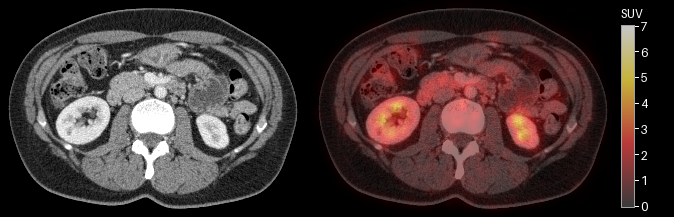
FDG PET/CT, axial slice; left: CT; right: fused PET/CT.
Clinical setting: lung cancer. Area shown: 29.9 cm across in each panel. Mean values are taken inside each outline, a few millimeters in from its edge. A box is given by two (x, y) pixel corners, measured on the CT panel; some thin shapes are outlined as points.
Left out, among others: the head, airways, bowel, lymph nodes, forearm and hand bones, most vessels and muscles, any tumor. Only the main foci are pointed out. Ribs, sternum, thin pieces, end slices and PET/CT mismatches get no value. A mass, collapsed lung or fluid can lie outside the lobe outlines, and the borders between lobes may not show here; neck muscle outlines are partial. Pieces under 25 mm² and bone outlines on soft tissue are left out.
The slice passes through the abdomen.
Left kidney, (196, 114)-(229, 148), SUVmean 3.4. The right kidney is at (56, 97)-(109, 143), SUVmean 2.9. Pancreas (112, 72)-(143, 88): SUVmean 2.1. Stomach at (135, 44)-(181, 66). Aorta at (155, 86)-(166, 97). Inferior vena cava: (124, 87)-(143, 102). The left deep back muscles are at (158, 154)-(214, 191), SUVmean 0.6. Right deep back muscles (84, 152)-(141, 186): SUVmean 0.6. Left psoas, (175, 107)-(192, 145), SUVmean 0.8. The right psoas is at (112, 107)-(127, 140), SUVmean 0.9. Vertebrae (parts of two levels) at (132, 100)-(172, 133) and (132, 140)-(141, 149) and (161, 141)-(167, 149) and outline (141, 144) (146, 147) (148, 155) (151, 155) (159, 144) (164, 150) (163, 154) (159, 154) (152, 161) (154, 173) (151, 177) (145, 177) (147, 160) (143, 154) (136, 151). Left rib at (256, 123)-(266, 131).
On PET there is increased uptake at (205, 118)-(211, 126) and (209, 131)-(214, 136), in or next to the left kidney (brightest of these: peak SUV 4.8 in this picture). Increased uptake in or close to the right kidney lies at (84, 104)-(89, 109); peak SUV 4.4 in this picture.